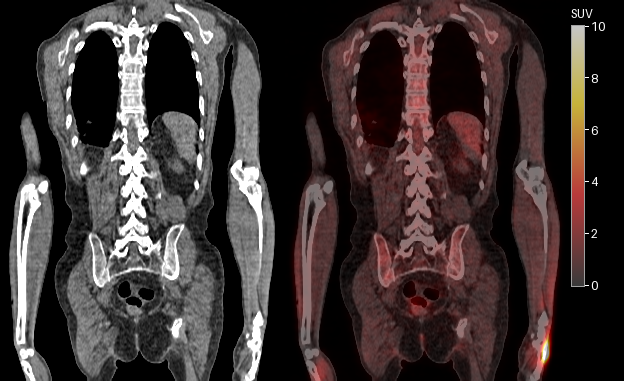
FDG PET/CT, coronal reformat; left: CT; right: fused PET/CT.
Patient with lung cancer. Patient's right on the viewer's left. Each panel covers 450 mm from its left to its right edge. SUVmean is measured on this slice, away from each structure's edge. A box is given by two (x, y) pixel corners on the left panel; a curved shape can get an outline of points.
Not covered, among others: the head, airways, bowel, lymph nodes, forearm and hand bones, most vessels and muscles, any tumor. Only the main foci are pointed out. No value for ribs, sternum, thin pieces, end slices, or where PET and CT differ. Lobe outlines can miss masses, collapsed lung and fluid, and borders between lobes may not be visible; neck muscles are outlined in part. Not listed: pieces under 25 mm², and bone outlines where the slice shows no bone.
The plane lies in the back part of the trunk.
Left kidney at (171, 161)-(182, 172). Left lower lobe, (145, 23)-(198, 125), SUVmean 0.3. The right lower lobe is at (72, 32)-(117, 145), SUVmean 0.4. The spleen is at (162, 113)-(195, 160), SUVmean 1.8. The left deep back muscles are at (137, 6)-(152, 23) and (149, 203)-(162, 224), SUVmean 0.7. Right deep back muscles, (90, 169)-(122, 241) and (112, 8)-(130, 25), SUVmean 0.7. Left gluteus maximus, (183, 265)-(214, 363), SUVmean 0.7. The right gluteus maximus is at (67, 261)-(112, 369), SUVmean 0.8. Left gluteus medius (179, 231)-(196, 282): SUVmean 0.9. The right gluteus medius is at (82, 242)-(91, 273), SUVmean 0.8. Left ilium, (163, 223)-(183, 279), SUVmean 1.6. The left ischium is at (170, 317)-(181, 337). Right ilium (88, 233)-(107, 286): SUVmean 1.8. Sacrum, (107, 240)-(164, 279), SUVmean 1.2. Left humerus, (231, 160)-(250, 183) and (254, 167)-(257, 179), SUVmean 0.3. The right humerus is at (33, 180)-(47, 198). Left scapula, outline (176, 6) (189, 11) (192, 16) (195, 17) (201, 30) (209, 30) (211, 32) (212, 35) (209, 42) (206, 44) (203, 42) (199, 33) (199, 26) (194, 19) (187, 12) (183, 12) (182, 10) (177, 12), SUVmean 1.5. Right scapula at outline (73, 32) (76, 32) (76, 37) (69, 39) (64, 61) (62, 65) (60, 65) (59, 53) (65, 48) (67, 39). The vertebrae (parts of 14 levels) are at (132, 8)-(134, 14) and (128, 19)-(137, 29) and (115, 24)-(148, 40) and (123, 39)-(142, 59) and (121, 60)-(142, 76) and (121, 77)-(141, 91) and (121, 94)-(144, 108) and (121, 111)-(144, 127) and (121, 130)-(126, 142) and (137, 130)-(143, 142) and (111, 145)-(146, 174) and outline (140, 163) (147, 173) (151, 171) (155, 174) (151, 177) (141, 175) (138, 194) (133, 190) (132, 185) (126, 196) (126, 180) (131, 173) (135, 176) (139, 175) and (119, 165)-(122, 174) and outline (141, 184) (147, 196) (145, 198) (142, 196) (140, 199) (139, 215) (135, 213) (132, 207) (129, 213) (125, 215) (124, 208) (127, 201) (131, 198) (132, 193) (135, 199) (139, 198) and (121, 186)-(124, 196) and (156, 193)-(160, 196) and (141, 206)-(145, 217) and (121, 208)-(123, 215) and (121, 212)-(143, 234) and (145, 225)-(148, 232) and (118, 229)-(120, 234) and outline (131, 229) (137, 235) (145, 236) (145, 243) (139, 243) (136, 239) (128, 239) (119, 249) (118, 240) (127, 235), SUVmean 1.6. Right ribs at (85, 23)-(112, 31) and (113, 38)-(121, 46) and (74, 41)-(83, 52) and (118, 54)-(122, 65) and (69, 64)-(73, 74) and (118, 71)-(120, 78) and (66, 88)-(70, 100) and (66, 114)-(70, 129) and (113, 131)-(118, 140) and (72, 137)-(76, 145) and (80, 163)-(86, 174). Left ribs at (165, 15)-(179, 22) and (150, 24)-(156, 31) and (184, 32)-(193, 42) and (143, 39)-(148, 50) and (192, 53)-(197, 63) and (143, 54)-(146, 65) and (196, 71)-(200, 85) and (199, 98)-(203, 115) and (144, 128)-(147, 134) and (199, 130)-(202, 140) and (197, 154)-(200, 168) and (194, 180)-(197, 189).
Focal uptake in or next to an elbow, forearm or hand, at (255, 332)-(264, 365): peak above SUV 10, the top of the scale.